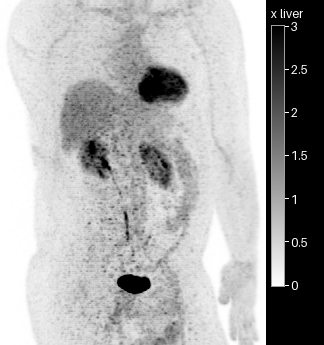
MIP of an FDG PET scan, seen from 45° right of the front (right anterior oblique), shoulders to thighs, in inverted gray scale.
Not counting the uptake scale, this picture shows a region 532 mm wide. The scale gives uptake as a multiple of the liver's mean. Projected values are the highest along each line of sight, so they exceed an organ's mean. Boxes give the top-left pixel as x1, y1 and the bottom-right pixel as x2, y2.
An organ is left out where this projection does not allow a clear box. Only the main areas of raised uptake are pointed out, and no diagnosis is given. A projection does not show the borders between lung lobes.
Heart x1=113 y1=56 x2=189 y2=107: peak above 3 times the liver's mean, the top of the scale. Liver x1=56 y1=77 x2=170 y2=157: projected value about 1.4 x the liver's mean. Right kidney x1=76 y1=137 x2=114 y2=190: peak above 3 times the liver's mean, the top of the scale. The left kidney is at x1=134 y1=138 x2=178 y2=196, peak above 3 times the liver's mean, the top of the scale. Urinary bladder x1=115 y1=273 x2=152 y2=295: peak above 3 times the liver's mean, the top of the scale.
Further areas of uptake project over the abdomen or pelvis at x1=123 y1=210 x2=129 y2=240; peak above 3 times the liver's mean, the top of the scale.